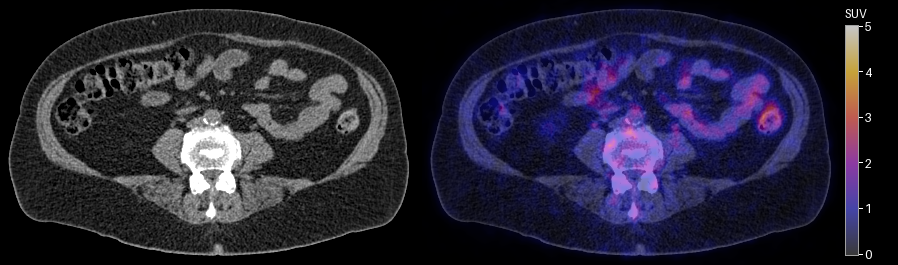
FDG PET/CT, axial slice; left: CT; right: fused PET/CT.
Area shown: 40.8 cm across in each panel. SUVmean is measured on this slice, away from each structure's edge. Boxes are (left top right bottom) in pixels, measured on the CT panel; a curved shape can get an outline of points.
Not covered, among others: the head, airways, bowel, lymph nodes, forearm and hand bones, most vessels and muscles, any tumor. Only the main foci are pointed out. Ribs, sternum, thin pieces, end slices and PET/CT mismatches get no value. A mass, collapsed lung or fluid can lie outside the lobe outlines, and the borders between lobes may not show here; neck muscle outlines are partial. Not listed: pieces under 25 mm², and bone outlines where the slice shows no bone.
Abdominal level.
The aorta is at (203 109 221 123). IVC at (188 117 201 125). The left paraspinal muscles are at (219 183 278 220), mean SUV 0.6. The right paraspinal muscles are at (146 186 205 222), mean SUV 0.7. The left psoas muscle is at (239 132 270 168), mean SUV 1.0. Right psoas muscle, (156 129 181 171), mean SUV 0.7. Vertebrae (parts of two levels), (182 129 239 193) and (197 180 208 191) and (216 180 227 191) and (206 204 215 216), mean SUV 1.5.